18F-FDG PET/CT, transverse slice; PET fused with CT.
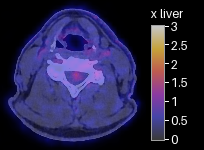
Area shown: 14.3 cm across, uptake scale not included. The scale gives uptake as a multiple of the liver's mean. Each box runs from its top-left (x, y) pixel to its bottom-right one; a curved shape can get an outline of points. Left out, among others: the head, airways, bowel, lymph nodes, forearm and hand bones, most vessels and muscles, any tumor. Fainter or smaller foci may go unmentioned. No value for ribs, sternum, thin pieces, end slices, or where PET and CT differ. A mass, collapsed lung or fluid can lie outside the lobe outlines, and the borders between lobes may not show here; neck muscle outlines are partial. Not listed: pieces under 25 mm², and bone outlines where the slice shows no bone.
Middle of the neck.
| Structure | Location | Uptake |
|---|---|---|
| cervical vertebra | (46, 55) to (104, 100) | mean uptake 0.8 times the liver's |